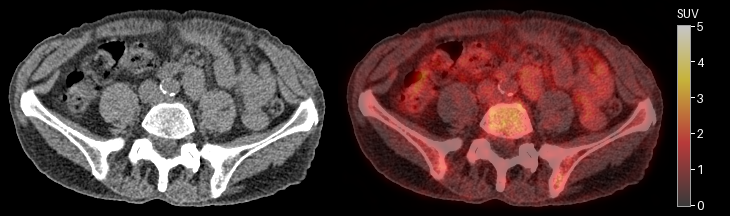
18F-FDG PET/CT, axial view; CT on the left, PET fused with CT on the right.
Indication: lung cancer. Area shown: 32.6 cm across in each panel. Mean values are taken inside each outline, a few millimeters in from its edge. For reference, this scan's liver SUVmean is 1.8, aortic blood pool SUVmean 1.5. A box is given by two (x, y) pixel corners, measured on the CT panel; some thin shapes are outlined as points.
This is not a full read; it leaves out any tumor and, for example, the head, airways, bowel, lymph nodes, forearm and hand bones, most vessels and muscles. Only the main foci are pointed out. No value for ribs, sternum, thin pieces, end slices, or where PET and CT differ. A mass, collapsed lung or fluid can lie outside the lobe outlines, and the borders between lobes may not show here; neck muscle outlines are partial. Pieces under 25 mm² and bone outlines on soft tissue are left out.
Pelvic level.
| Structure | Location | Uptake |
|---|---|---|
| left common iliac artery | (170, 83)-(180, 94) | - |
| right common iliac artery | (159, 83)-(168, 92) | - |
| left deep back muscles | (170, 170)-(206, 202) | SUVmean about 0.7 |
| right deep back muscles | (110, 158)-(155, 197) | SUVmean about 0.7 |
| left gluteus medius | outline (295, 132) (305, 133) (305, 139) (294, 153) (262, 173) (233, 182) (235, 170) (244, 161) | SUVmean about 0.6 |
| right gluteus medius | outline (35, 120) (57, 130) (74, 144) (86, 160) (86, 166) (78, 165) (53, 148) (39, 134) | SUVmean about 0.6 |
| left psoas | (198, 92)-(232, 129) | SUVmean about 0.8 |
| left iliacus | (229, 130)-(271, 145) | - |
| right psoas | (99, 84)-(137, 125) | SUVmean about 0.8 |
| right iliacus | (62, 118)-(91, 134) | - |
| left ilium | outline (307, 98) (312, 100) (317, 121) (308, 129) (291, 132) (243, 158) (232, 171) (224, 190) (213, 197) (210, 181) (222, 150) (264, 140) (283, 127) | SUVmean about 1.4 |
| right ilium | outline (27, 89) (32, 89) (38, 101) (66, 126) (107, 145) (108, 170) (104, 179) (94, 175) (82, 150) (59, 130) (35, 116) (26, 115) (21, 108) (21, 95) | SUVmean about 1.4 |
| sacrum | (191, 143)-(221, 165) and (107, 137)-(123, 151) | SUVmean about 1.2 |
| vertebra | (142, 104)-(194, 139) and outline (147, 144) (156, 155) (170, 161) (184, 151) (194, 164) (171, 166) (166, 173) (166, 188) (162, 191) (158, 188) (159, 169) (156, 164) (144, 157) (136, 159) (140, 148) | SUVmean about 2.3 |